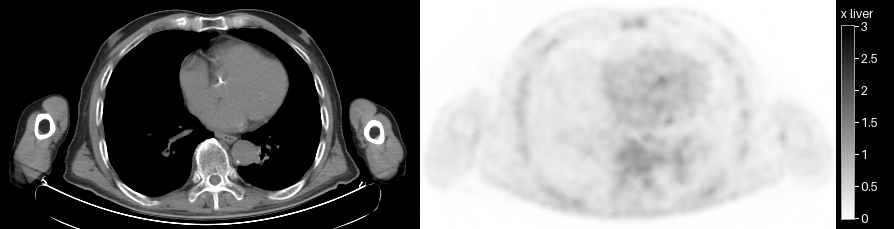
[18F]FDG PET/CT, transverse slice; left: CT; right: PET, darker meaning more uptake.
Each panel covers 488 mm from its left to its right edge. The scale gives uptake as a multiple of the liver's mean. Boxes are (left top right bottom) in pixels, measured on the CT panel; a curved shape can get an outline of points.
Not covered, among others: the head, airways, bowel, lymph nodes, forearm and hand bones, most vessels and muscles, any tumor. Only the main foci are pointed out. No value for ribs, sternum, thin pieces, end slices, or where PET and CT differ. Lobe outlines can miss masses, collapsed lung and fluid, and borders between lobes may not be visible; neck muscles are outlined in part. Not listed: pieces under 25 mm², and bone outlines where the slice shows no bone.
The slice passes through the chest.
Left lower lobe (238 124 319 190): mean uptake 0.5 times the liver's. Right lower lobe (105 107 213 196): mean uptake 0.4 times the liver's. Right middle lobe, (103 31 214 126), mean uptake 0.3 times the liver's. Left upper lobe, outline 240,28 268,31 301,57 309,69 318,98 319,133 303,126 279,128 269,123 287,101 292,79 287,65 273,50 231,32, mean uptake 0.2 times the liver's. Myocardium: outline 263,58 276,59 283,64 289,77 289,89 283,105 275,115 266,122 251,125 249,120 265,113 278,99 283,85 282,76 274,65 265,64 242,83 229,82 229,79. The left atrium is at (205 101 246 130), mean uptake 0.7 times the liver's. The right atrium is at (177 60 212 116), mean uptake 0.7 times the liver's. Left ventricle (222 65 282 120): mean uptake 0.7 times the liver's. Right ventricle (206 43 264 78): mean uptake 0.6 times the liver's. Aorta (231 141 257 165): mean uptake 0.8 times the liver's. The left deep back muscles are at (220 193 256 208), mean uptake 0.4 times the liver's. The right deep back muscles are at (175 194 212 209), mean uptake 0.5 times the liver's. Left humerus, (364 120 384 144), mean uptake 0.2 times the liver's. Right humerus (35 114 54 139): mean uptake 0.2 times the liver's. Sternum: (198 17 226 30). Vertebrae (parts of two levels) (188 141 243 201) and (213 192 217 208): mean uptake 0.9 times the liver's. The right ribs are at (120 38 140 54) and (101 68 111 88) and (96 101 102 124) and (99 137 107 166) and (195 175 198 181) and outline 121,185 157,203 150,205 142,204 128,196 119,187. Left ribs: (293 46 309 62) and (315 77 323 96) and (321 108 327 129) and (315 143 324 166) and (230 169 236 176) and (269 181 302 198).